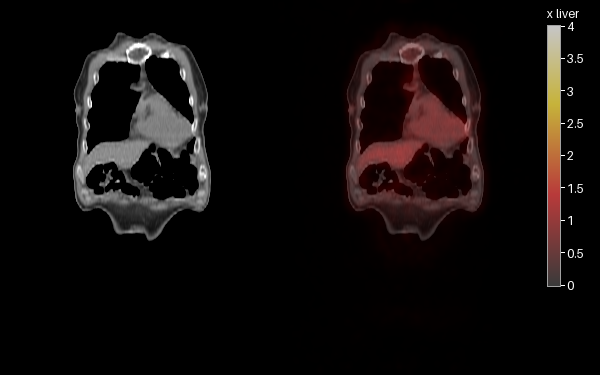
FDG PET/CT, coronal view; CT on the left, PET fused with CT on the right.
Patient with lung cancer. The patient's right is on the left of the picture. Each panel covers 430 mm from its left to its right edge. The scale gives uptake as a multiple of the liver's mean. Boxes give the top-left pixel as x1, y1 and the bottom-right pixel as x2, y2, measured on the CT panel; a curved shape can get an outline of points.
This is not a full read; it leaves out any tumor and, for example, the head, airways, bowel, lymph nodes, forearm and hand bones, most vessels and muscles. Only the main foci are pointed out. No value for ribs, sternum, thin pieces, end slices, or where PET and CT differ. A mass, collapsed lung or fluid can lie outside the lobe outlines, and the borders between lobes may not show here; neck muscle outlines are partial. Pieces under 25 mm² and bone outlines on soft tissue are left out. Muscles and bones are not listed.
The plane lies in the front part of the trunk.
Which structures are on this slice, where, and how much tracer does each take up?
Outlined structures:
- Liver: x1=84 y1=141 x2=148 y2=171; here 0.9 times the whole liver's mean
- Middle lobe of the right lung: x1=87 y1=103 x2=135 y2=146; about 0.2 x liver
- Upper lobe of the left lung: x1=146 y1=56 x2=192 y2=121 and x1=187 y1=141 x2=193 y2=149; about 0.2 x liver
- Upper lobe of the right lung: x1=92 y1=62 x2=139 y2=105; about 0.1 x liver
- Heart muscle: x1=175 y1=119 x2=190 y2=136
- Right ventricle: x1=136 y1=94 x2=180 y2=146; about 0.7 x liver